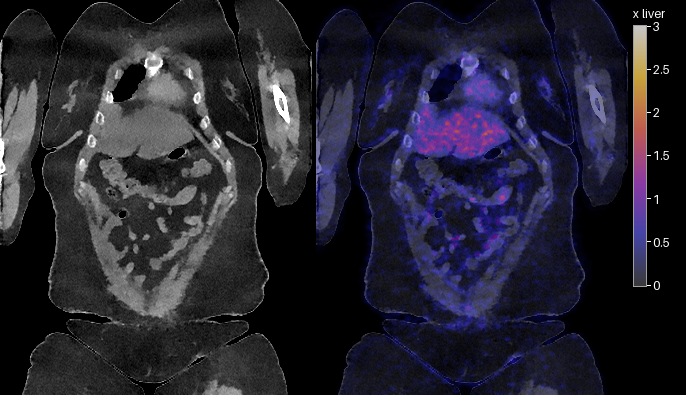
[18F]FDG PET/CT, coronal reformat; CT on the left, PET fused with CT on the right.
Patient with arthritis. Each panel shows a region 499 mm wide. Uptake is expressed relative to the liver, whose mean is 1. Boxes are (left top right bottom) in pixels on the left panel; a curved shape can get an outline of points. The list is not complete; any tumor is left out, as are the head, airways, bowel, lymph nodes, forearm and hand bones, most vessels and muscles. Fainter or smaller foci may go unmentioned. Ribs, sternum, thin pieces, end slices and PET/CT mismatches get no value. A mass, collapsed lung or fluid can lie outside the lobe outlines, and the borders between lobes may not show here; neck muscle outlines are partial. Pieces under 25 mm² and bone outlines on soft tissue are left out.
The plane lies in the front part of the trunk.
Anatomy and uptake:
- Liver: (99 100 193 158); here 1.0 times the whole liver's mean
- Middle lobe of the right lung: (113 70 143 99); about 0.2 x liver
- Stomach with its contents: (165 145 187 159); about 0.2 x liver
- Right ventricle: (150 74 184 101); about 0.7 x liver
- Left humerus: (273 82 288 123); about 0.3 x liver
- Right humerus: (0 136 3 171)
- Sternum: (144 54 161 76)
- Right ribs: (115 71 116 79) and (106 91 111 101) and (96 111 102 121) and (87 135 95 146)
- Left ribs: (188 69 192 79) and (193 91 199 103) and (202 116 209 126) and (214 136 220 146)